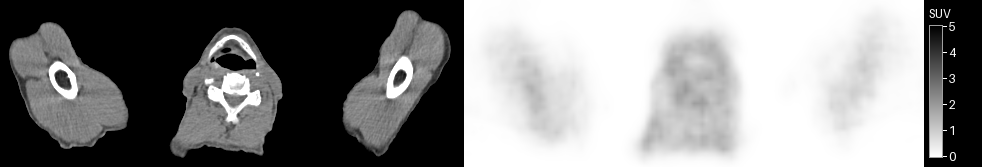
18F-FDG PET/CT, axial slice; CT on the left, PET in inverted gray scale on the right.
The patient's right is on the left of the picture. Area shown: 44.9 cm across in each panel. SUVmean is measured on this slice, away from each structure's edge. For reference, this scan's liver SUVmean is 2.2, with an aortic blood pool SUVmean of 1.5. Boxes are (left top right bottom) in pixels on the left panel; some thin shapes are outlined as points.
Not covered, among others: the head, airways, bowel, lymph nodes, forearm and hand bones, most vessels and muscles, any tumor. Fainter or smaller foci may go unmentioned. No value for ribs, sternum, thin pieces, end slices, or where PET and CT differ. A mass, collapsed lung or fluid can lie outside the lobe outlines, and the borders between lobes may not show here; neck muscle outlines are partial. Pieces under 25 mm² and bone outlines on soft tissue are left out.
Middle of the neck.
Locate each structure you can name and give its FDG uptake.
Anatomy and uptake:
- Left humerus: (386 56 412 98); SUVmean about 0.8
- Right humerus: (49 61 77 99); SUVmean about 1.1
- Cervical vertebrae (parts of two levels): (225 73 244 84) and outline 224,79 233,92 221,90 224,101 230,107 237,107 248,97 247,92 238,92 244,88 247,79 247,92 258,90 260,93 260,103 244,104 235,115 237,121 227,121 228,113 224,105 208,97 208,87 213,85 221,90